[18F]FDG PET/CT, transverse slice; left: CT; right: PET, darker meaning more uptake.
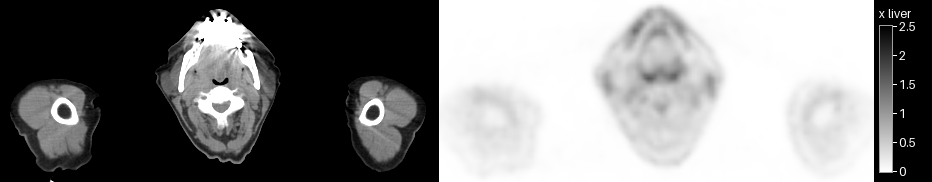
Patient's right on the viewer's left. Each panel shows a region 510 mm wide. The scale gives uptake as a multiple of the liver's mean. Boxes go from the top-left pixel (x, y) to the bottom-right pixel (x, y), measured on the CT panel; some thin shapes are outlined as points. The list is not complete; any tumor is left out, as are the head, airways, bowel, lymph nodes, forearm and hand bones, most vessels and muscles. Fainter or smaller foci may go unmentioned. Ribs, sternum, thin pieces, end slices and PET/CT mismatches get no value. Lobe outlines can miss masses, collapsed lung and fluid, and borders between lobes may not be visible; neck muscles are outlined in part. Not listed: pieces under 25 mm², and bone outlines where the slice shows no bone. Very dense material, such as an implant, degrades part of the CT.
Level of the upper cervical spine.
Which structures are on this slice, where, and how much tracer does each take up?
| Structure | Location | Uptake |
|---|---|---|
| left humerus | (360, 99) to (384, 125) | mean uptake 0.3 times the liver's |
| right humerus | (51, 98) to (77, 124) | mean uptake 0.3 times the liver's |
| cervical vertebrae (parts of two levels) | (214, 87) to (225, 91) and (195, 89) to (243, 127) | - |
A focus of increased uptake lies at the level of the upper neck, right of the midline, in front of the spine, at (205, 75) to (215, 80); peak uptake 1.6 times the liver's mean. There is a focus of increased uptake at the level of the upper neck, left of the midline, in front of the spine (peak uptake 1.5 times the liver's mean), at (231, 73) to (237, 78).